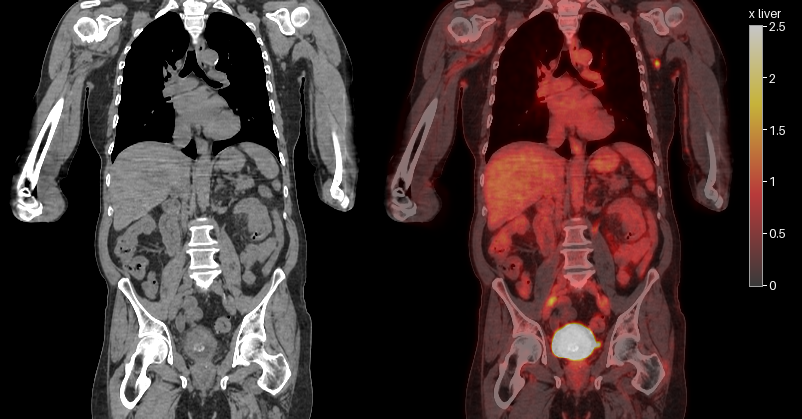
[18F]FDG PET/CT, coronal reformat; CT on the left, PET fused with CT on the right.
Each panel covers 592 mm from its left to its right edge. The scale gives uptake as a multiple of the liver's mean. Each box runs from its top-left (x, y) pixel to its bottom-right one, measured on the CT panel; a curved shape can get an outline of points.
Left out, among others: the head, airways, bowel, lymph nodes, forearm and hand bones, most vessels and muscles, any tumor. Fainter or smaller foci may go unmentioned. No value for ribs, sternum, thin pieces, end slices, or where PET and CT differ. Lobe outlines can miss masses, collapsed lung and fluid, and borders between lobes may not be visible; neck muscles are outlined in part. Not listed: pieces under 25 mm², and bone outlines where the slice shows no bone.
The plane lies in the middle of the trunk.
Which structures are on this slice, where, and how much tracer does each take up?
| Structure | Location | Uptake |
|---|---|---|
| left adrenal gland | (214, 179) to (225, 194) | - |
| urinary bladder | (186, 330) to (216, 359) | peak above 2.5 times the liver's mean, the top of the scale |
| liver | (110, 142) to (178, 230) and (187, 160) to (190, 175) | here 1.0 times the whole liver's mean |
| left lower lobe | (213, 86) to (278, 159) | mean uptake 0.2 times the liver's |
| right lower lobe | (111, 100) to (173, 162) and (185, 142) to (195, 157) | mean uptake 0.2 times the liver's |
| right middle lobe | (120, 91) to (169, 107) | mean uptake 0.2 times the liver's |
| left upper lobe | (205, 15) to (264, 104) | mean uptake 0.2 times the liver's |
| right upper lobe | (121, 15) to (187, 93) | mean uptake 0.2 times the liver's |
| pancreas | (234, 179) to (253, 192) | mean uptake 0.5 times the liver's |
| spleen | (241, 144) to (278, 179) | mean uptake 0.8 times the liver's |
| stomach | (214, 148) to (245, 173) | mean uptake 1.0 times the liver's |
| myocardium | (205, 108) to (240, 140) | mean uptake 0.7 times the liver's |
| left atrium | (176, 89) to (219, 126) | mean uptake 0.9 times the liver's |
| right atrium | (176, 117) to (186, 129) | - |
| left ventricle | (212, 114) to (231, 131) | mean uptake 0.8 times the liver's |
| aorta | (194, 155) to (210, 214) and (203, 51) to (217, 65) | mean uptake 0.8 times the liver's |
| right iliac artery | (169, 292) to (184, 310) | - |
| left iliac vein | outline (214, 280) (220, 284) (224, 295) (232, 299) (235, 306) (235, 314) (232, 315) (227, 310) (224, 296) (209, 288) (210, 283) | mean uptake 0.8 times the liver's |
| right iliac vein | (181, 274) to (191, 291) and (168, 306) to (176, 318) | mean uptake 0.8 times the liver's |
| inferior vena cava | (173, 126) to (190, 219) | mean uptake 0.8 times the liver's |
| portal and splenic vein | (228, 176) to (243, 184) | - |
| pulmonary artery | (165, 76) to (196, 94) and (208, 70) to (227, 83) | mean uptake 0.9 times the liver's |
| left gluteus maximus | (271, 409) to (280, 418) | mean uptake 0.2 times the liver's |
| left gluteus medius | (274, 283) to (293, 349) | mean uptake 0.2 times the liver's |
| right gluteus medius | (110, 300) to (125, 349) | mean uptake 0.2 times the liver's |
| left gluteus minimus | (264, 302) to (278, 351) | mean uptake 0.2 times the liver's |
| right gluteus minimus | (126, 299) to (137, 343) | mean uptake 0.2 times the liver's |
| left iliopsoas | outline (219, 229) (223, 231) (231, 243) (236, 255) (242, 295) (254, 296) (267, 281) (270, 281) (269, 291) (266, 292) (259, 304) (255, 305) (248, 313) (239, 310) (232, 293) (223, 279) (219, 254) (220, 243) (216, 238) (216, 231) | mean uptake 0.2 times the liver's |
| right iliopsoas | outline (179, 249) (183, 253) (183, 261) (180, 267) (177, 289) (172, 302) (168, 306) (165, 317) (156, 318) (140, 304) (137, 294) (148, 302) (159, 301) (163, 272) (175, 252) | mean uptake 0.2 times the liver's |
| left ilium and acetabulum | outline (277, 268) (284, 272) (284, 279) (267, 300) (264, 309) (263, 329) (265, 339) (262, 342) (252, 340) (246, 343) (242, 352) (248, 360) (247, 364) (232, 365) (236, 341) (244, 316) (259, 305) (267, 292) (270, 291) (273, 274) | mean uptake 0.3 times the liver's |
| left inferior pubic (ischiopubic) ramus and ischium | (220, 377) to (227, 389) | - |
| right ilium and acetabulum | outline (121, 278) (127, 278) (131, 291) (139, 304) (151, 316) (165, 325) (170, 346) (172, 347) (172, 362) (167, 361) (165, 349) (158, 340) (139, 337) (138, 316) (126, 294) (120, 291) (118, 283) | mean uptake 0.4 times the liver's |
| right inferior pubic (ischiopubic) ramus | (180, 377) to (186, 387) | - |
| left femur | (240, 337) to (290, 393) | mean uptake 0.2 times the liver's |
| right femur | (120, 335) to (166, 409) | mean uptake 0.2 times the liver's |
| left humerus | (331, 133) to (343, 201) and (291, 6) to (308, 27) | mean uptake 0.2 times the liver's |
| right humerus | outline (61, 98) (61, 113) (39, 168) (37, 182) (31, 190) (31, 195) (37, 201) (37, 207) (23, 206) (18, 201) (18, 182) (40, 130) (50, 111) and (74, 15) to (97, 41) | mean uptake 0.2 times the liver's |
| left scapula | (267, 7) to (295, 34) | mean uptake 0.4 times the liver's |
| right scapula | (95, 15) to (120, 41) and (81, 0) to (99, 9) | mean uptake 0.3 times the liver's |
| vertebrae (parts of 7 levels) | (187, 0) to (196, 2) and (184, 3) to (205, 15) and (185, 16) to (203, 28) and (189, 31) to (201, 37) and (189, 226) to (213, 245) and (190, 249) to (217, 267) and (191, 271) to (216, 285) | mean uptake 0.5 times the liver's |
| right ribs | outline (170, 0) (173, 0) (177, 4) (177, 6) (175, 8) (167, 9) (164, 14) (159, 15) (155, 18) (157, 13) (160, 10) (163, 10) (168, 5) and (180, 13) to (183, 18) and (134, 28) to (143, 36) and (125, 47) to (130, 53) and (120, 62) to (124, 68) and (117, 76) to (121, 84) and (115, 95) to (119, 104) and (113, 114) to (118, 128) and (109, 142) to (114, 154) and (107, 174) to (109, 187) and (109, 207) to (112, 214) | - |
| left ribs | (214, 0) to (231, 12) and (246, 23) to (254, 30) and (256, 38) to (262, 44) and (262, 51) to (266, 59) and (265, 66) to (270, 74) and (267, 81) to (272, 91) and (270, 101) to (274, 112) and (273, 125) to (278, 137) and (279, 154) to (284, 165) and (284, 188) to (287, 197) and (284, 212) to (285, 217) | - |
On PET there is increased uptake at (178, 324) to (225, 359), in or next to the urinary bladder (peak above 2.5 times the liver's mean, the top of the scale). The bladder's area of uptake on PET is larger than its outline on the CT.